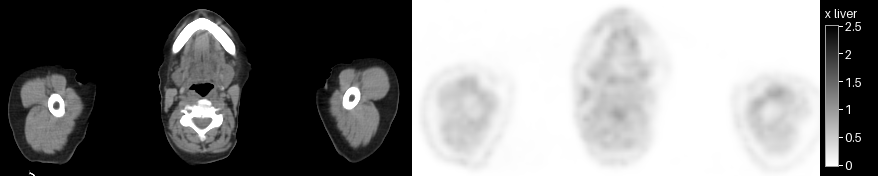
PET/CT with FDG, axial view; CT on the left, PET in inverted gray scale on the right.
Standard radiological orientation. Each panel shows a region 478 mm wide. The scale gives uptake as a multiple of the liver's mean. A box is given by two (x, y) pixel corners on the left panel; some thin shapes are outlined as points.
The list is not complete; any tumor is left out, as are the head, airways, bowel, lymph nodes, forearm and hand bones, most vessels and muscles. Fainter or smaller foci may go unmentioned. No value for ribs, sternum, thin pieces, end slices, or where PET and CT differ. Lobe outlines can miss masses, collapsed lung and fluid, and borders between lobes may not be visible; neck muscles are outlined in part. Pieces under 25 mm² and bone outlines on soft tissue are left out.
Level of the middle cervical spine.
The left humerus is at (343, 87)-(360, 108), about 0.6 x liver. Right humerus (48, 94)-(63, 115): about 0.3 x liver. Cervical vertebrae (parts of two levels) at (198, 100)-(210, 104) and (180, 106)-(222, 140).